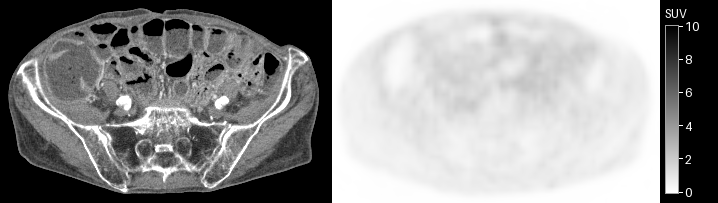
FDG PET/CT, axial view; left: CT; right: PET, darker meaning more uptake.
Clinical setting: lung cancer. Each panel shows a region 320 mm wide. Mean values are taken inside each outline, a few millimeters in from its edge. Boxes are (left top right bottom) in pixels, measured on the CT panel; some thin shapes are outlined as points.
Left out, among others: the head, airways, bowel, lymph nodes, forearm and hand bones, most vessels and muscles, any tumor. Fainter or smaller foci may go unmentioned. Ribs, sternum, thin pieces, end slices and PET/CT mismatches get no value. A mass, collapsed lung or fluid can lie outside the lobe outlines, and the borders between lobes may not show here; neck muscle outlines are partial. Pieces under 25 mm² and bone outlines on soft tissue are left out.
The slice passes through the pelvis.
Structures:
- Left iliac artery: (215 96 228 107)
- Right iliac artery: (115 96 130 105)
- Left iliac vein: (209 108 222 118)
- Right iliac vein: (115 108 125 115)
- Left paraspinal muscles: (171 176 194 187)
- Right paraspinal muscles: (132 172 159 188); mean SUV 0.8
- Left gluteus maximus: (237 157 265 175)
- Right gluteus maximus: (65 157 90 175)
- Left gluteus medius: outline 303,83 313,89 308,110 261,156 242,162 245,152 266,123 284,116 299,102; mean SUV 0.7
- Right gluteus medius: outline 20,99 27,100 70,134 84,148 87,161 69,158 41,135 21,110; mean SUV 0.7
- Left gluteus minimus: (289 83 298 104)
- Left iliacus muscle: outline 280,66 284,66 284,78 273,104 250,121 238,121 235,112 265,95; mean SUV 1.1
- Left psoas muscle: (217 77 237 99); mean SUV 1.5
- Right iliacus muscle: (48 88 104 122); mean SUV 1.1
- Right psoas muscle: (102 82 119 104); mean SUV 1.4
- Left iliac bone: outline 294,51 304,52 305,61 291,74 287,104 261,123 222,181 213,187 203,184 206,169 222,148 229,125 253,123 274,104 285,78 289,52; mean SUV 0.8
- Right iliac bone: outline 31,59 36,59 40,85 55,108 81,125 101,126 99,130 107,139 108,153 116,163 119,178 125,182 124,192 98,175 80,137 62,119 34,101 18,73 20,66; mean SUV 0.9
- Sacrum: (103 106 225 181); mean SUV 0.7